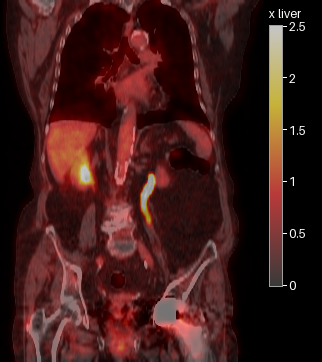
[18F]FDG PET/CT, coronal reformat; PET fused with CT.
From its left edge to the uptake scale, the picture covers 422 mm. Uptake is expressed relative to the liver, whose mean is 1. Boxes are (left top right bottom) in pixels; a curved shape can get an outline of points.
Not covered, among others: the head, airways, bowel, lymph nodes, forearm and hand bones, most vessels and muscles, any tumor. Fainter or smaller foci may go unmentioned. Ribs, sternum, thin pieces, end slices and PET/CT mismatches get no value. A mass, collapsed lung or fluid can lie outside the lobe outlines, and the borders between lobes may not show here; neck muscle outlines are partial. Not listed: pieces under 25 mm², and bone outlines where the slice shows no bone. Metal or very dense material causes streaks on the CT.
The plane lies in the middle of the trunk.
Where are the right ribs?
At (90 0 99 5) and (75 16 81 21) and (66 28 69 33) and (60 37 63 46) and (56 53 59 61) and (55 69 58 77) and (53 84 56 93) and (50 100 52 108) and (45 125 47 133) and (42 153 44 161).
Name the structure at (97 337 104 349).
Right inferior pubic (ischiopubic) ramus.
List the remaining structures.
Right iliopsoas: (62 250 82 264)
Right upper lobe: (62 3 126 65); mean uptake 0.2 times the liver's
Left gluteus medius: (205 259 222 317); mean uptake 0.3 times the liver's
Left upper lobe: (137 0 193 93); mean uptake 0.2 times the liver's
Right adrenal gland: (94 153 99 164) and (96 131 101 139)
Right kidney: (70 153 93 189); mean uptake 1.5 times the liver's
Right lower lobe: (49 62 115 124) and (105 62 108 68); mean uptake 0.3 times the liver's
Right psoas: (80 206 95 249); mean uptake 0.3 times the liver's
Left iliac vein: (137 240 153 267)
Left atrium: (119 75 145 96)
Left lower lobe: (137 84 209 127); mean uptake 0.1 times the liver's
Vertebrae (parts of four levels): (122 0 134 8) and (112 206 116 208) and (106 209 131 224) and (105 225 134 246); mean uptake 0.5 times the liver's
Left iliopsoas: outline 146,225 151,225 158,237 170,275 174,275 179,268 185,268 186,265 194,262 199,256 197,264 191,270 187,270 182,277 178,277 177,280 170,280 169,277 166,277 161,262 149,242; mean uptake 0.4 times the liver's
Right scapula: (39 3 54 15)
Liver: (47 122 96 183); mean uptake on this slice 1.1 times the whole liver's mean
Portal and splenic vein: (168 140 175 143)
Pulmonary artery: (140 50 153 61); mean uptake 0.7 times the liver's
Spleen: (178 122 211 158); mean uptake 0.6 times the liver's
Right gluteus minimus: (42 262 62 308); mean uptake 0.4 times the liver's
Right gluteus medius: (25 234 51 314); mean uptake 0.4 times the liver's
Right ilium and acetabulum: outline 49,225 52,225 56,242 65,261 71,262 72,265 77,265 81,271 80,292 85,306 88,327 84,327 81,320 80,324 77,324 78,315 75,309 70,308 69,305 63,305 61,302 64,271 54,243 45,233; mean uptake 0.4 times the liver's
Right femur: (27 300 79 361); mean uptake 0.2 times the liver's
Left adrenal gland: (140 137 149 152)
Aorta: (116 103 135 183) and (132 31 146 46); mean uptake 0.9 times the liver's
Left ribs: (162 0 169 5) and (189 25 193 30) and (191 34 195 43) and (192 53 196 61) and (194 69 197 77) and (196 84 200 93) and (200 103 204 111) and (211 131 213 139)
Left gluteus minimus: (191 271 205 314); mean uptake 0.2 times the liver's
Sacrum: (112 247 133 258)
Right humerus: (32 0 53 5)
Left inferior pubic (ischiopubic) ramus: (133 337 138 352)
Left femur: (154 303 175 324) and (198 328 202 333); mean uptake 0.0 times the liver's
Left hip bone: outline 209,240 214,243 216,258 205,264 202,270 199,271 198,277 187,293 184,308 165,308 160,320 154,320 156,303 162,299 169,284 172,284 173,281 178,281 179,278 183,278 184,275 188,274 188,271 192,270 194,265 198,264; mean uptake 0.3 times the liver's
Left kidney: (154 165 168 186)
Increased uptake in or close to the right kidney lies at (80 165 90 180); peak above 2.5 times the liver's mean, the top of the scale.
There is also increased uptake at (141 175 153 211) (peak above 2.5 times the liver's mean, the top of the scale).